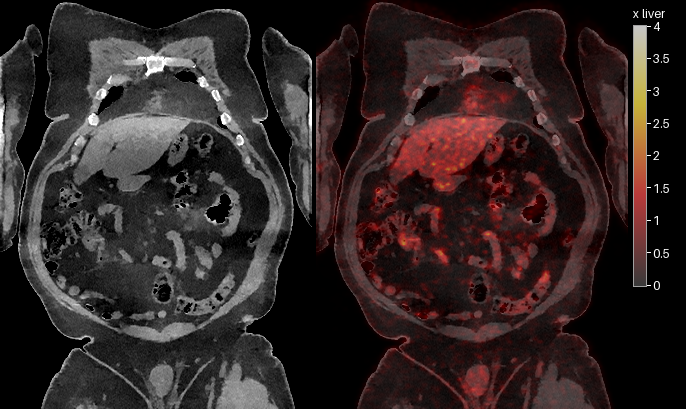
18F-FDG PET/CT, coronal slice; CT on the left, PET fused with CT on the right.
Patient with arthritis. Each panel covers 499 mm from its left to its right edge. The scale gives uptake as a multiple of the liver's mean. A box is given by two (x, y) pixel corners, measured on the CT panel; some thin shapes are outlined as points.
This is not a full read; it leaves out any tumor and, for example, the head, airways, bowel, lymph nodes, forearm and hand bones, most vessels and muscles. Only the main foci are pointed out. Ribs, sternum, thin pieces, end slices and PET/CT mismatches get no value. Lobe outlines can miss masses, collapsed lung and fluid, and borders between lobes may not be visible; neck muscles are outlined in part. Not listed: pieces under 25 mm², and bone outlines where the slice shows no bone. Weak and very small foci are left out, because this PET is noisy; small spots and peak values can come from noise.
The plane lies in the front part of the trunk.
Liver (71, 115)-(188, 187): here 1.0 times the whole liver's mean. Right middle lobe at (98, 85)-(121, 110). Left upper lobe at (175, 70)-(196, 82) and (218, 118)-(221, 124). Stomach (168, 133)-(187, 164) and (117, 174)-(148, 190): mean uptake 0.9 times the liver's; in or next to it: peak uptake 2.4 times the liver's mean. Sternum: (146, 55)-(164, 74). Right ribs: (96, 89)-(105, 98) and (89, 114)-(93, 120). The left ribs are at (200, 78)-(207, 85) and (211, 90)-(218, 100) and (220, 113)-(229, 124) and (237, 135)-(242, 142).